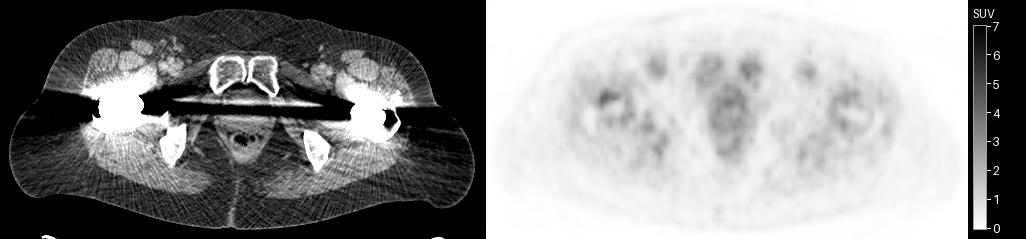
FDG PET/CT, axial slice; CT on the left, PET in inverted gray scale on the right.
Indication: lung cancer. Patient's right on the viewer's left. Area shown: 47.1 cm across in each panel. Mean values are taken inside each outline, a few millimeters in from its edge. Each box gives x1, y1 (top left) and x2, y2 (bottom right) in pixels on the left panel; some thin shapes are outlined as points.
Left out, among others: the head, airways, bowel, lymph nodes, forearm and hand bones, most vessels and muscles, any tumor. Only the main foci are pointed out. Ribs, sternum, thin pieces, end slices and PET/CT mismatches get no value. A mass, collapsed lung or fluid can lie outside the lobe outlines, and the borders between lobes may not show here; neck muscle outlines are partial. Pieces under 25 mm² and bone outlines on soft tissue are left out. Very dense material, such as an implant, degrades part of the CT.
The slice passes through the pelvis.
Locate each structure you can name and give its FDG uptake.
The left gluteus maximus is at x1=260 y1=158 x2=385 y2=197, SUVmean 0.8. Right gluteus maximus, x1=95 y1=144 x2=209 y2=194, SUVmean 0.8. Left hip bone, x1=247 y1=56 x2=279 y2=97 and x1=304 y1=130 x2=328 y2=171, SUVmean 2.0. Right hip bone x1=209 y1=56 x2=245 y2=94 and x1=160 y1=124 x2=185 y2=166: SUVmean 2.1. Left femur x1=350 y1=94 x2=398 y2=143: SUVmean 1.3. Right femur x1=93 y1=83 x2=144 y2=132: SUVmean 1.7.